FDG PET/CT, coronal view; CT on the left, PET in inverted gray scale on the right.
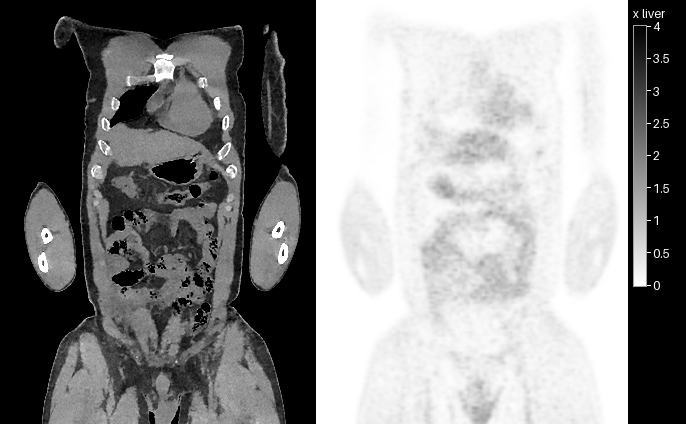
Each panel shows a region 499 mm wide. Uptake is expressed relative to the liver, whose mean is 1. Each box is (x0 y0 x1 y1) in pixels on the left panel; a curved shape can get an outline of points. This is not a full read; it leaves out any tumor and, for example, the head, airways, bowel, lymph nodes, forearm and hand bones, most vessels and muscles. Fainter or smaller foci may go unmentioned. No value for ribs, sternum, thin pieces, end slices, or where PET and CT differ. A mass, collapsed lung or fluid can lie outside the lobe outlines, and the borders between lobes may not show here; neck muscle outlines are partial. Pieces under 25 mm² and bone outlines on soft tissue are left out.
The plane lies in the front part of the trunk.
Outlined structures:
- Liver: (108 121 202 165); here 0.8 times the whole liver's mean
- Right middle lobe: (109 88 153 123); mean uptake 0.2 times the liver's
- Right upper lobe: (140 84 153 89)
- Stomach: (146 150 204 184); mean uptake 0.3 times the liver's
- Right ventricle: (167 81 208 134); mean uptake 0.8 times the liver's
- Left iliopsoas: (221 334 224 347)
- Sternum: (154 54 173 80)
- Right ribs: (127 78 128 83) and (112 98 119 109) and (102 119 109 130) and (98 140 109 154) and (91 165 99 175)
- Left ribs: (200 78 205 87) and (214 98 218 108) and (222 116 228 129) and (218 143 229 159) and (226 165 235 177)